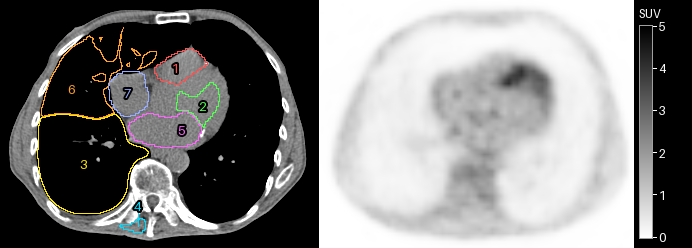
18F-FDG PET/CT, axial view; left: CT; right: PET, darker meaning more uptake.
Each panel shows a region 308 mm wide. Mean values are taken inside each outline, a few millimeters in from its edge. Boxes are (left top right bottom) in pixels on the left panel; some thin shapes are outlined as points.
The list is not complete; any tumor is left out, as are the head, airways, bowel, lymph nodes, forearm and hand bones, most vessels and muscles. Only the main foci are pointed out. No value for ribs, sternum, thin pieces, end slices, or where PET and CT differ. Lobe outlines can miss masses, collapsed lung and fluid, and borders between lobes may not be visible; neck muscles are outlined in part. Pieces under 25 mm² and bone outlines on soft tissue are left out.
Chest.
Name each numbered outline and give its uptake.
1: right ventricle, mean SUV 1.6
2: left ventricle, mean SUV 1.5
3: lower lobe of the right lung, mean SUV 0.4
4: right paraspinal muscles
5: left atrium, mean SUV 1.5
6: middle lobe of the right lung, mean SUV 0.3
7: right atrium, mean SUV 1.5
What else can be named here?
Lower lobe of the left lung: (179 102 282 221); mean SUV 0.3
Upper lobe of the left lung: (213 26 280 125); mean SUV 0.3
Upper lobe of the right lung: (156 45 180 52)
Heart muscle: outline 206,65 224,73 232,96 224,123 212,133 206,132 205,125 219,106 217,85 209,81 196,95 179,89 182,82; mean SUV 2.8
Aorta: (166 150 188 172) and (151 91 165 104); mean SUV 1.5
Left paraspinal muscles: (156 219 192 235); mean SUV 1.1
Left scapula: (275 166 291 187)
Sternum: (156 13 188 23)
Vertebrae (parts of two levels): (126 159 178 224) and (148 216 155 235); mean SUV 2.0
Right ribs: (59 37 79 55) and (39 81 47 96) and (32 111 39 126) and (31 139 36 153) and (34 167 39 186) and outline 130,196 133,198 133,205 122,218 112,223 97,224 97,222 120,209 and (48 201 68 220)
Left ribs: (266 54 279 72) and (282 99 287 112) and (279 125 285 138) and (274 150 279 166) and (265 176 272 195) and outline 177,199 193,216 215,225 215,227 200,227 183,220 172,207 and (236 207 256 223)